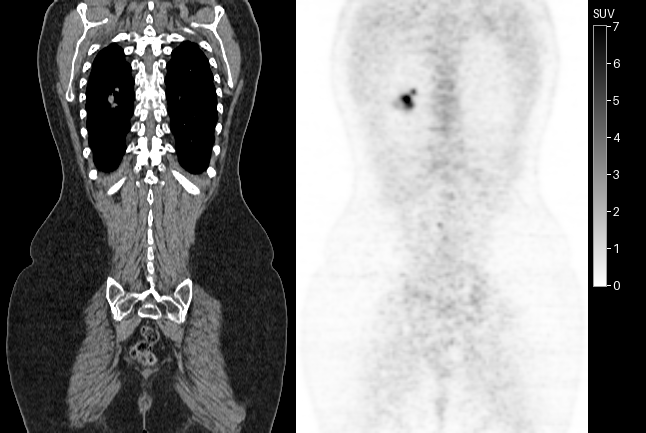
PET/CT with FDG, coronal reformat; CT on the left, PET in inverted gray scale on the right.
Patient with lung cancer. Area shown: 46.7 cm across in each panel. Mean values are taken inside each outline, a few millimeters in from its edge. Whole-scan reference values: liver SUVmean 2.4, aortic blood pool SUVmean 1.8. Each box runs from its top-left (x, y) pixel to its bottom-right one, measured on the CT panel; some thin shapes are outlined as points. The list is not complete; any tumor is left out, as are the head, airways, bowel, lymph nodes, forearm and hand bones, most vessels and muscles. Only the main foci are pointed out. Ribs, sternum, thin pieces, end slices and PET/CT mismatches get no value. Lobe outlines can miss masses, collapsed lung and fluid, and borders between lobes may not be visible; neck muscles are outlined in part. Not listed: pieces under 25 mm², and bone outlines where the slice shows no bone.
The plane lies in the back part of the trunk.
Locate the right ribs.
At (113, 34) to (126, 40) and (88, 45) to (98, 55) and (124, 47) to (133, 53) and (131, 58) to (137, 68) and (82, 64) to (89, 72) and (135, 75) to (139, 83) and (80, 79) to (86, 87) and (135, 90) to (139, 100) and (80, 94) to (84, 100) and (135, 105) to (139, 115) and (80, 111) to (84, 119) and (132, 122) to (138, 130) and (80, 127) to (86, 136) and (127, 144) to (133, 151) and (84, 148) to (89, 156) and (89, 169) to (95, 179) and (108, 178) to (123, 192).
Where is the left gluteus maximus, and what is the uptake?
At (177, 289) to (236, 432); SUVmean 0.8.
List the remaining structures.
Left scapula: outline (216, 6) (220, 6) (223, 9) (222, 16) (215, 26) (215, 31) (225, 54) (231, 85) (228, 83) (227, 66) (217, 37) (207, 27) (195, 25) (199, 19) (205, 24) (210, 24) (215, 18); SUVmean 1.6
Right scapula: outline (80, 4) (85, 6) (84, 14) (88, 21) (104, 21) (89, 27) (77, 47) (70, 81) (72, 98) (68, 100) (66, 92) (71, 76) (73, 56) (76, 51) (77, 41) (84, 31) (84, 24) (77, 10) (77, 6); SUVmean 1.3
Right deep back muscles: (103, 174) to (147, 291) and (126, 6) to (145, 35); SUVmean 0.9
Left lower lobe: (165, 52) to (217, 171); SUVmean 0.6, well below the liver
Left upper lobe: (173, 41) to (208, 66)
Right ilium: (106, 277) to (123, 316); SUVmean 1.3
Sacrum: outline (148, 279) (151, 279) (155, 292) (160, 296) (170, 296) (181, 307) (180, 321) (178, 323) (169, 318) (167, 307) (161, 301) (157, 301) (151, 291) (145, 294) (142, 301) (140, 299) (134, 301) (128, 312) (120, 320) (116, 320) (117, 309) (115, 304) (123, 300) (126, 294) (131, 292) (140, 294) (148, 291) (150, 288) and (138, 304) to (161, 318); SUVmean 1.2
Vertebrae (parts of 17 levels): (148, 2) to (152, 10) and (146, 15) to (152, 23) and (143, 26) to (154, 35) and (127, 34) to (168, 48) and (135, 45) to (145, 55) and (152, 45) to (159, 55) and (138, 62) to (145, 78) and (152, 62) to (159, 78) and (138, 79) to (159, 93) and (139, 94) to (161, 108) and (140, 111) to (147, 121) and (154, 111) to (159, 121) and (138, 124) to (143, 136) and (155, 126) to (162, 136) and (134, 139) to (148, 164) and (150, 139) to (165, 164) and (134, 161) to (140, 171) and (158, 163) to (165, 171) and (143, 171) to (157, 183) and (136, 182) to (139, 185) and (148, 189) to (152, 203) and (148, 210) to (151, 224) and (148, 229) to (152, 243) and (148, 247) to (153, 260) and (148, 262) to (153, 273); SUVmean 1.8
Left ribs: (184, 28) to (192, 33) and (169, 34) to (182, 40) and (201, 41) to (210, 51) and (162, 47) to (170, 53) and (209, 58) to (216, 66) and (158, 58) to (164, 68) and (158, 73) to (162, 83) and (214, 75) to (218, 81) and (217, 88) to (220, 96) and (161, 90) to (164, 98) and (218, 103) to (222, 113) and (162, 105) to (165, 115) and (216, 124) to (220, 134) and (162, 124) to (168, 132) and (213, 144) to (218, 155) and (165, 144) to (173, 151) and (207, 167) to (214, 177) and outline (173, 171) (178, 172) (190, 184) (197, 187) (198, 192) (195, 192) (194, 194) (193, 192) (188, 192) (175, 177)
Right upper lobe: (87, 43) to (128, 87); SUVmean 0.6, well below the liver
Right gluteus maximus: (68, 289) to (116, 425); SUVmean 0.8
Left ilium: (174, 279) to (190, 321); SUVmean 1.4
Left deep back muscles: (154, 172) to (195, 291) and (153, 4) to (173, 33); SUVmean 0.9
Right lower lobe: (85, 66) to (133, 170); SUVmean 0.7, well below the liver
There is a focus of increased uptake in the right lung field, in or next to the right lower lobe (peak above SUV 7, the top of the scale), at (104, 90) to (118, 108).